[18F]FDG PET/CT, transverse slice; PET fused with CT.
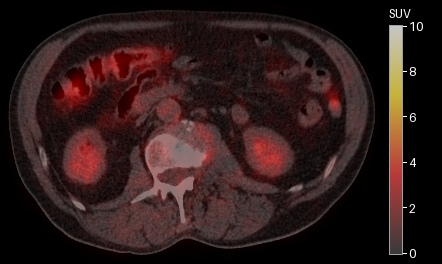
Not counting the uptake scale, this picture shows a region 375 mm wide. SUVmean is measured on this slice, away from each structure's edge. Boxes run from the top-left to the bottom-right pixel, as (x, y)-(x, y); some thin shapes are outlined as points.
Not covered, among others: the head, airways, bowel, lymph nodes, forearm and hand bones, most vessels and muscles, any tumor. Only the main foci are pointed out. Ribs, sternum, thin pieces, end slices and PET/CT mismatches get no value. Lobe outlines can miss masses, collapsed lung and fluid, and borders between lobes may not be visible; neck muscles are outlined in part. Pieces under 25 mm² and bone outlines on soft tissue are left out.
The slice passes through the abdomen.
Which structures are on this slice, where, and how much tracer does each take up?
[{"structure": "left kidney", "location": "(244, 126)-(292, 176)", "uptake": "SUVmean 2.3"}, {"structure": "right kidney", "location": "(64, 128)-(106, 182)", "uptake": "SUVmean 2.5"}, {"structure": "aorta", "location": "(156, 98)-(180, 120)", "uptake": "SUVmean 1.6"}, {"structure": "inferior vena cava", "location": "(136, 114)-(146, 123)"}, {"structure": "left deep back muscles", "location": "(188, 183)-(267, 234)", "uptake": "SUVmean 0.7"}, {"structure": "right deep back muscles", "location": "(91, 201)-(178, 242)", "uptake": "SUVmean 0.8"}, {"structure": "left psoas", "location": "(204, 126)-(238, 171)", "uptake": "SUVmean 0.8"}, {"structure": "right psoas", "location": "(128, 151)-(147, 190)", "uptake": "SUVmean 0.9"}, {"structure": "vertebra", "location": "outline (158, 135) (169, 135) (178, 146) (186, 146) (201, 157) (195, 167) (171, 167) (155, 174) (156, 180) (171, 186) (192, 178) (192, 188) (185, 190) (181, 197) (184, 222) (178, 200) (170, 191) (164, 197) (158, 188) (155, 194) (133, 202) (138, 195) (154, 187) (154, 177) (145, 160) (145, 148)", "uptake": "SUVmean 1.4"}, {"structure": "right ribs", "location": "(39, 144)-(46, 165) and (73, 200)-(84, 208)"}, {"structure": "left ribs", "location": "(325, 155)-(335, 174) and (290, 184)-(301, 190)"}]